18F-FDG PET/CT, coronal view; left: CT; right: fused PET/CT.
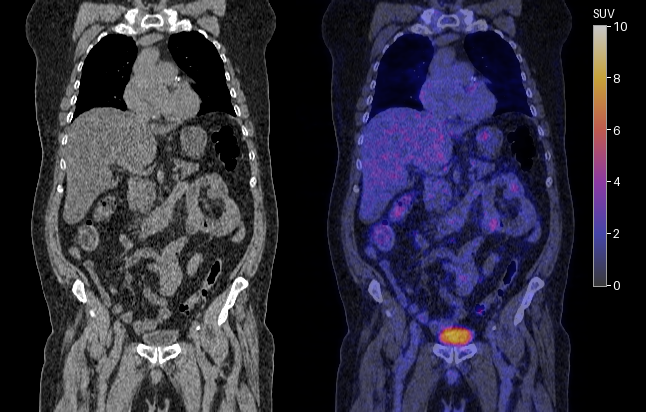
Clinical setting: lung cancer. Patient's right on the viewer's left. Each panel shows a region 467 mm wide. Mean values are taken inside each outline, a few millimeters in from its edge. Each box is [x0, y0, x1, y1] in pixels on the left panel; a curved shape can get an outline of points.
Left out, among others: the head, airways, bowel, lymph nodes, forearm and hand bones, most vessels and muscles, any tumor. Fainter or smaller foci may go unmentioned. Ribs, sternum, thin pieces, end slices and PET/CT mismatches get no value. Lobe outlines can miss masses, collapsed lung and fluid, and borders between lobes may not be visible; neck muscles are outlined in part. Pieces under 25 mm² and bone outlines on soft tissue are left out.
The plane lies in the middle of the trunk.
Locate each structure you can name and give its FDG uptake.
The urinary bladder is at [143, 330, 177, 345], peak SUV 8.4 in this picture. Liver, [63, 109, 175, 224], SUVmean about 2.3. Left lower lobe: [232, 112, 234, 115]. Right middle lobe, [74, 82, 126, 117], SUVmean about 0.6. Left upper lobe [169, 32, 234, 113]: SUVmean about 0.7. The right upper lobe is at [80, 36, 135, 91], SUVmean about 0.7. The pancreas is at [130, 180, 154, 212] and [174, 159, 198, 177], SUVmean about 1.7. Stomach [180, 125, 206, 158]: SUVmean about 1.7; in or next to it: peak SUV 4.3 in this picture. Myocardium outline 174,82 187,82 200,99 197,113 190,119 179,121 178,123 164,119 160,110 167,116 179,118 190,111 193,106 193,99 186,91 179,91 173,95 169,93 169,86: SUVmean about 1.8. Right atrium, [122, 77, 156, 117], SUVmean about 2.0. The left ventricle is at [157, 92, 192, 117], SUVmean about 1.7. Aorta, [132, 49, 162, 100], SUVmean about 1.6. The left external iliac or femoral artery is at [193, 318, 199, 329]. Right external iliac or femoral artery at [115, 318, 120, 329]. The left external iliac or femoral vein is at [190, 324, 200, 355], SUVmean about 1.5. Right external iliac or femoral vein [112, 328, 123, 359]: SUVmean about 1.7. Inferior vena cava: [136, 114, 147, 123]. The portal and splenic vein is at [116, 161, 145, 173] and [173, 172, 178, 179]. Pulmonary artery, [157, 62, 176, 81], SUVmean about 1.5. Left gluteus minimus at [235, 294, 243, 308] and [233, 313, 236, 317]. The left iliopsoas is at [201, 285, 231, 362], SUVmean about 0.9. Right iliopsoas [86, 292, 111, 359]: SUVmean about 0.9. The left ilium is at outline 240,275 246,279 246,286 237,292 234,302 227,309 224,321 218,325 218,316 223,305 230,297 232,283, SUVmean about 1.4. Left pubic bone [158, 343, 180, 364]: SUVmean about 1.9. Right pubic bone, [136, 343, 156, 362], SUVmean about 1.8. The right ilium is at [72, 279, 86, 302] and [90, 311, 93, 315], SUVmean about 1.4. Left clavicle: [164, 9, 176, 23]. Right clavicle [126, 9, 137, 23]: SUVmean about 1.5. Sternum at [140, 15, 163, 29]. The right ribs are at [99, 32, 105, 40] and [88, 45, 90, 53] and [79, 62, 82, 70] and [75, 81, 78, 89] and [71, 96, 75, 104] and [68, 112, 72, 123] and [63, 135, 67, 143] and [61, 157, 64, 168]. The left ribs are at [199, 30, 204, 36] and [213, 41, 217, 48] and [221, 54, 224, 61] and [225, 73, 228, 80] and [230, 88, 234, 96] and [233, 105, 239, 115] and [242, 127, 245, 136] and [249, 150, 253, 158] and [250, 176, 254, 186].
There is also increased uptake at [100, 212, 102, 214] (peak SUV 4.2 in this picture), outside the named organs.